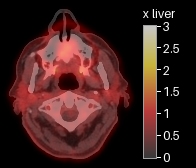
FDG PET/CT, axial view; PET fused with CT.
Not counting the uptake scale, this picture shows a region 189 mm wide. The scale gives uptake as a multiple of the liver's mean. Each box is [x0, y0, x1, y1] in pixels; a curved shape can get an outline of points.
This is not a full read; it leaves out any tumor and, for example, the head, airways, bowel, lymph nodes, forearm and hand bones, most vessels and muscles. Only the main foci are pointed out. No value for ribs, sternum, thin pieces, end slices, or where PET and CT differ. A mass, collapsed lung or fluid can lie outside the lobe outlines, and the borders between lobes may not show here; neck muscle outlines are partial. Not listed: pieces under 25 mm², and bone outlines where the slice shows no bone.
Level of the upper cervical spine.
[{"structure": "cervical vertebrae (parts of two levels)", "location": "outline 68,91 91,99 100,105 100,108 88,114 72,130 59,123 57,116 39,110 46,101 and [64, 98, 72, 107]", "uptake": "mean uptake 0.6 times the liver's"}]